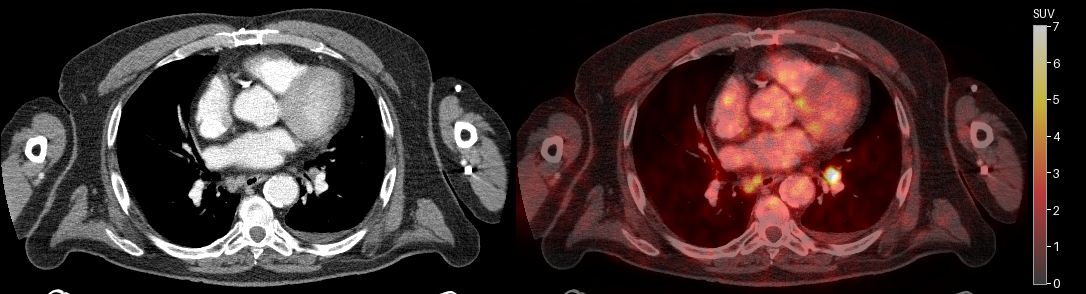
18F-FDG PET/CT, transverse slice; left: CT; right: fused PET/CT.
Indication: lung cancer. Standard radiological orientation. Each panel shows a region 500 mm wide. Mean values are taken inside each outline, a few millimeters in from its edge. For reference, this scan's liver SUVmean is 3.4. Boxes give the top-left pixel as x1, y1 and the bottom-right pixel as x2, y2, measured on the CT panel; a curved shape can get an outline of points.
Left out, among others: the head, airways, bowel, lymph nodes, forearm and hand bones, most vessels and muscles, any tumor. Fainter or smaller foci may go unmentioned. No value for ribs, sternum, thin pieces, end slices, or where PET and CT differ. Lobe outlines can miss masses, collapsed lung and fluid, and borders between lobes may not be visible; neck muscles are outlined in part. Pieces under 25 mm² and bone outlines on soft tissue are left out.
Chest.
On this slice:
- Left lower lobe: x1=286 y1=173 x2=380 y2=242; SUVmean 1.0, well below the liver
- Right lower lobe: x1=124 y1=167 x2=236 y2=246; SUVmean 0.9, well below the liver
- Right middle lobe: x1=118 y1=56 x2=216 y2=177; SUVmean 0.6, well below the liver
- Left upper lobe: x1=306 y1=77 x2=384 y2=180; SUVmean 0.8, well below the liver
- Right upper lobe: x1=157 y1=56 x2=197 y2=76
- Myocardium: x1=277 y1=66 x2=347 y2=143; SUVmean 1.9, below the liver
- Left atrium: x1=228 y1=127 x2=293 y2=166; SUVmean 2.4, below the liver
- Right atrium: x1=194 y1=78 x2=231 y2=137; SUVmean 2.4, below the liver
- Left ventricle: x1=294 y1=77 x2=334 y2=129 and x1=277 y1=106 x2=280 y2=117; SUVmean 2.3, below the liver
- Right ventricle: x1=235 y1=52 x2=311 y2=92; SUVmean 2.2, below the liver
- Aorta: x1=234 y1=90 x2=273 y2=126 and x1=263 y1=175 x2=297 y2=206; SUVmean 2.8, below the liver
- Left deep back muscles: x1=261 y1=250 x2=303 y2=266; SUVmean 1.0
- Right deep back muscles: x1=215 y1=249 x2=251 y2=266; SUVmean 0.8
- Left humerus: x1=454 y1=121 x2=476 y2=148; SUVmean 0.8
- Right humerus: x1=25 y1=136 x2=46 y2=162; SUVmean 0.6
- Right scapula: x1=107 y1=231 x2=141 y2=254
- Sternum: x1=232 y1=29 x2=263 y2=45
- Vertebrae (parts of two levels): outline 254,198 260,198 270,206 273,234 290,247 290,254 280,253 270,245 248,243 233,253 224,253 243,234 240,212 244,204 and x1=252 y1=249 x2=262 y2=257
- Right ribs: x1=158 y1=51 x2=180 y2=65 and x1=107 y1=104 x2=120 y2=145 and x1=112 y1=173 x2=128 y2=212 and outline 236,224 240,227 239,233 217,256 174,256 157,245 152,237 174,246 199,249 223,238
- Left ribs: x1=316 y1=43 x2=340 y2=57 and x1=378 y1=97 x2=393 y2=134 and x1=381 y1=169 x2=394 y2=205 and outline 277,221 302,247 339,243 361,230 365,231 344,251 317,254 306,249 293,249 275,232
A focus of increased uptake lies in the chest, left of the midline, next to the left upper lobe, at x1=308 y1=168 x2=321 y2=183; peak above SUV 7, the top of the scale.